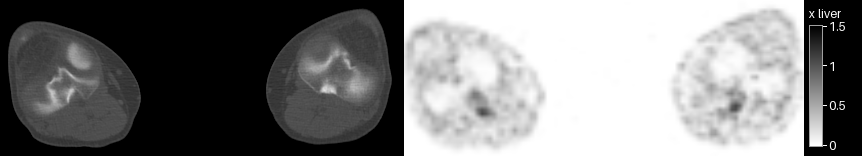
18F-FDG PET/CT, axial slice (bone window); left: CT; right: PET, darker meaning more uptake.
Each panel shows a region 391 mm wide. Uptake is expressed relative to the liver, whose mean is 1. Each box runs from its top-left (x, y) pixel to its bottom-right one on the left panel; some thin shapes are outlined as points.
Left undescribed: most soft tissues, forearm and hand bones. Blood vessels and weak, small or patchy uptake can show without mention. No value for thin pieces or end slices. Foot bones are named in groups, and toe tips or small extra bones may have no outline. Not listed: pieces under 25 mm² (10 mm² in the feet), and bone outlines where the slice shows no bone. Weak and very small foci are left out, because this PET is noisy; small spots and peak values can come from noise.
Knee region.
On this slice:
Left femur: (313, 40) to (320, 51)
Right femur: (62, 41) to (94, 73); mean uptake 0.1 times the liver's
Right patella: (20, 33) to (27, 41)
Left tibia: (298, 39) to (377, 103); mean uptake 0.1 times the liver's
Right tibia: (27, 63) to (99, 115); mean uptake 0.2 times the liver's